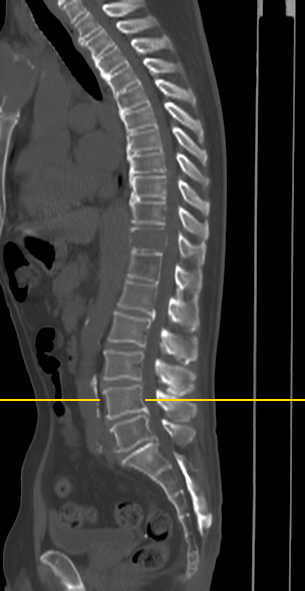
The yellow line on this side view shows where the following axial slice lies.
The line runs through the body of L4.
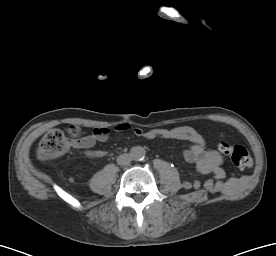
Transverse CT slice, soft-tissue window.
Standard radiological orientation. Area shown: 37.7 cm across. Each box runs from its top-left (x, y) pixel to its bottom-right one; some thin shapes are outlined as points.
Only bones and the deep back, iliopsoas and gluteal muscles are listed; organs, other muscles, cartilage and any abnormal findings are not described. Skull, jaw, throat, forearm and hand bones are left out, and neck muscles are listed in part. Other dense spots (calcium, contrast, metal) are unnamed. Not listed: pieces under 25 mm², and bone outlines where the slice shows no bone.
L4 vertebra: (116, 166) to (164, 225). The right ilium is at outline (52, 184) (57, 185) (76, 199) (80, 203) (81, 209) (73, 207) (59, 196) (52, 187). Left deep back muscles at (146, 200) to (191, 235). The right deep back muscles are at (89, 205) to (136, 236). Left psoas: (154, 161) to (180, 191). Right psoas at (91, 165) to (117, 194).